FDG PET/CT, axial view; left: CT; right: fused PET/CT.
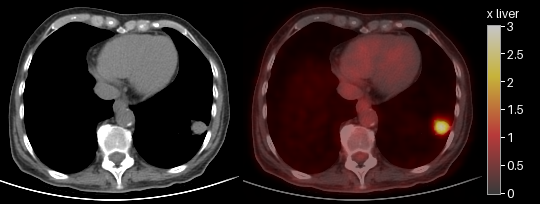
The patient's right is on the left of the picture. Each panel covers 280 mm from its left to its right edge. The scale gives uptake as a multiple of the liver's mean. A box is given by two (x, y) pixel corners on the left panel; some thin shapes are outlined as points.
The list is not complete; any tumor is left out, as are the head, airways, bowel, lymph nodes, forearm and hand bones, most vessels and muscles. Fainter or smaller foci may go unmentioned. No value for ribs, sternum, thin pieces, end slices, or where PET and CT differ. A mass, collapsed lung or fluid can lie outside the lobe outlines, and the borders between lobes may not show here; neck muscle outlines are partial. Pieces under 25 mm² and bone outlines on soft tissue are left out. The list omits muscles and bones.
Thoracic level.
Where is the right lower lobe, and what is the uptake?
At (25, 66)-(112, 172); mean uptake 0.3 times the liver's.
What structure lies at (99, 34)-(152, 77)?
Right ventricle, mean uptake 0.6 times the liver's.
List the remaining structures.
Left lower lobe: (132, 73)-(212, 167); mean uptake 0.2 times the liver's
Myocardium: outline (155, 36) (165, 36) (174, 43) (178, 64) (171, 82) (162, 91) (145, 96) (132, 88) (128, 76) (141, 46)
Left ventricle: (138, 41)-(172, 87); mean uptake 0.5 times the liver's
Left upper lobe: (164, 28)-(210, 77); mean uptake 0.2 times the liver's
Right atrium: (92, 64)-(118, 84)
Inferior vena cava: (94, 82)-(118, 99)
Right middle lobe: (28, 23)-(112, 73); mean uptake 0.2 times the liver's
Aorta: (115, 107)-(135, 124); mean uptake 0.6 times the liver's
Focal uptake in the left lung field, in or next to the left lower lobe, at (191, 119)-(206, 134): peak uptake 2.8 times the liver's mean.